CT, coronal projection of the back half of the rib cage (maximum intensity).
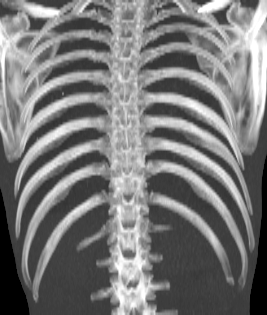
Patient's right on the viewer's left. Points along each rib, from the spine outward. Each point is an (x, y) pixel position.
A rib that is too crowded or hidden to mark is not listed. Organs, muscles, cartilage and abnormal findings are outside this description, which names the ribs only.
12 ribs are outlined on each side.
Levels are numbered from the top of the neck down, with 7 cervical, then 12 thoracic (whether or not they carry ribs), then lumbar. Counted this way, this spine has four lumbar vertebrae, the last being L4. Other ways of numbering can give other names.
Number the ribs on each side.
Right rib 2: (102, 2) (59, 12)
Left rib 2: (160, 3)
Right rib 3: (99, 17) (58, 22)
Left rib 3: (158, 16) (179, 12)
Right rib 4: (98, 35) (77, 34)
Left rib 4: (157, 32) (178, 26)
Right rib 5: (97, 56) (76, 54) (55, 62)
Left rib 5: (156, 51) (177, 46)
Right rib 6: (96, 76) (75, 76) (54, 83)
Left rib 6: (154, 75) (175, 71) (196, 78)
Right rib 7: (95, 97) (75, 100) (54, 110)
Left rib 7: (154, 97) (175, 99) (196, 109)
Right rib 8: (96, 122) (75, 125) (55, 138)
Left rib 8: (154, 120) (175, 123) (196, 134)
Right rib 9: (97, 144) (76, 152) (56, 165)
Left rib 9: (155, 143) (176, 147) (197, 159)
Right rib 10: (98, 169) (77, 175) (57, 192)
Left rib 10: (156, 167) (177, 169) (198, 184)
Right rib 11: (99, 198) (78, 210) (58, 232)
Left rib 11: (157, 198) (178, 206) (199, 222)
Right rib 12: (100, 234) (79, 246)
Left rib 12: (158, 228)